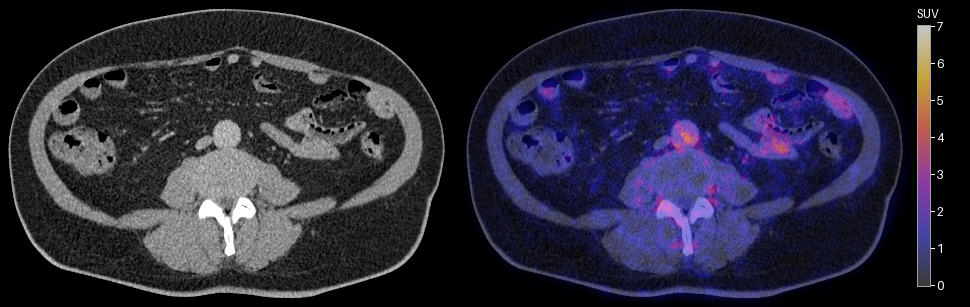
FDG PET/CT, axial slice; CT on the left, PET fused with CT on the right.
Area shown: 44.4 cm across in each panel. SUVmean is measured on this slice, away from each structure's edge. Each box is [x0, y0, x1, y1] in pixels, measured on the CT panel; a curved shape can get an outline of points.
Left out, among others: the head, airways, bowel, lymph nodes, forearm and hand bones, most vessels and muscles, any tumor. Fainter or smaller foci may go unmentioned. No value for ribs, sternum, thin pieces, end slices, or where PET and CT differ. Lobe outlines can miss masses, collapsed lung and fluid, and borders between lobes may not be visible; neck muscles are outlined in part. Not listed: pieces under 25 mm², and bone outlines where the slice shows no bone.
The slice passes through the abdomen.
Aorta, [213, 120, 241, 147], SUVmean about 2.8. Inferior vena cava: [196, 136, 212, 148]. Left deep back muscles [237, 212, 296, 265]: SUVmean about 0.9. The right deep back muscles are at [148, 217, 221, 270], SUVmean about 1.0. Left psoas, [259, 163, 295, 202], SUVmean about 1.2. Right psoas, [165, 160, 193, 205], SUVmean about 1.5. Vertebrae (parts of two levels) at [239, 199, 255, 216] and [199, 200, 212, 218] and outline 211,205 218,206 221,209 222,218 230,223 233,243 233,253 230,255 225,252 225,226 215,216 205,215 206,209 and [233, 205, 250, 221].